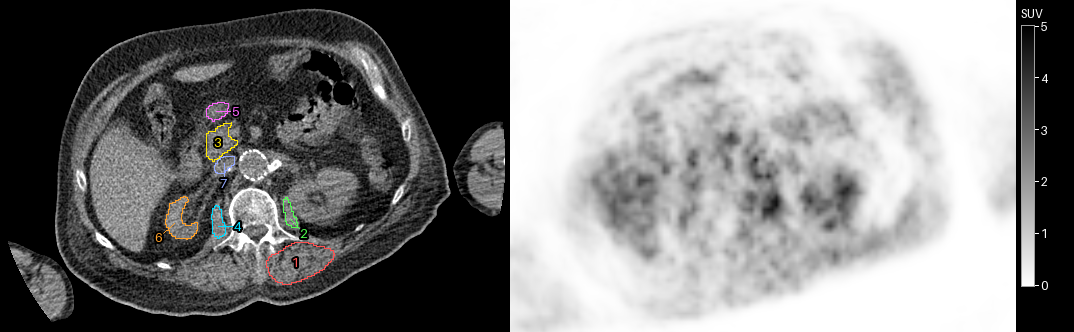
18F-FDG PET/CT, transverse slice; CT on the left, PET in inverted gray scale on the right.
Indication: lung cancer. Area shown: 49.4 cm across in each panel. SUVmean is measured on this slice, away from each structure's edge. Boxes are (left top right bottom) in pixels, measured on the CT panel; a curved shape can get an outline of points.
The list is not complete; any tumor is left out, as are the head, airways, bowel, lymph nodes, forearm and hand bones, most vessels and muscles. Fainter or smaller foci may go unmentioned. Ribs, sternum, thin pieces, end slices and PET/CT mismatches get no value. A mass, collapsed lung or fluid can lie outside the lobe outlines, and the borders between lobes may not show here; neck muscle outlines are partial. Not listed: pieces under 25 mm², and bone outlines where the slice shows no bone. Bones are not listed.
Abdominal level.
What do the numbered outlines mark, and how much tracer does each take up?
1: left paraspinal muscles, mean SUV 1.5
2: left psoas muscle
3: pancreas, mean SUV 2.6
4: right psoas muscle, mean SUV 0.6
5: stomach with its contents
6: right kidney, mean SUV 1.8
7: IVC, mean SUV 1.8
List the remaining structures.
Left kidney: (289 168 358 222); mean SUV 2.7
Liver: (89 126 174 252) and (174 62 230 81); mean SUV 2.1
Aorta: (240 149 268 179); mean SUV 2.3
Right paraspinal muscles: (183 251 253 290); mean SUV 1.1
On PET there is increased uptake at (332 188 338 194), in or next to the left kidney (SUV up to 4.2 here).